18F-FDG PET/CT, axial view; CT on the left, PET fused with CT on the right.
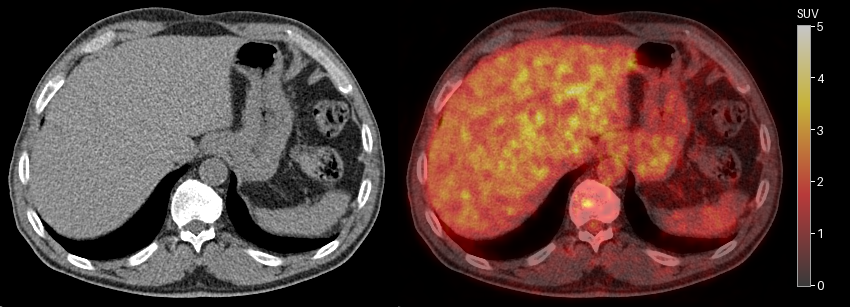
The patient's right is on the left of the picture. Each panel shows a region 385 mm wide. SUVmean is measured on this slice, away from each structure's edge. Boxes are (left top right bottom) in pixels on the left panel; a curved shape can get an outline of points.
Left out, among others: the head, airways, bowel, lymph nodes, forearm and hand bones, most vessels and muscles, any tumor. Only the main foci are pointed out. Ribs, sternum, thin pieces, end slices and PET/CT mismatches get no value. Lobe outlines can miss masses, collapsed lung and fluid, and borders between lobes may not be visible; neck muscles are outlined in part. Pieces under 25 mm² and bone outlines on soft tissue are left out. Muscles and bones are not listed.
Lower chest and upper abdomen.
| Structure | Location | Uptake |
|---|---|---|
| liver | (30 35 246 238) | SUVmean about 2.4 |
| left lower lobe | outline 232,176 234,194 242,201 253,223 265,234 301,240 330,240 307,251 281,252 264,248 244,237 227,211 | SUVmean about 0.3 |
| right lower lobe | outline 178,170 183,172 171,185 162,223 148,243 109,258 87,258 69,252 74,250 77,242 94,241 119,230 140,211 163,179 | SUVmean about 0.2 |
| spleen | (254 192 350 237) | SUVmean about 1.4 |
| stomach | (221 39 293 181) | SUVmean about 1.6 |
| aorta | (198 158 228 184) | SUVmean about 2.0 |
| inferior vena cava | (172 150 179 160) | - |